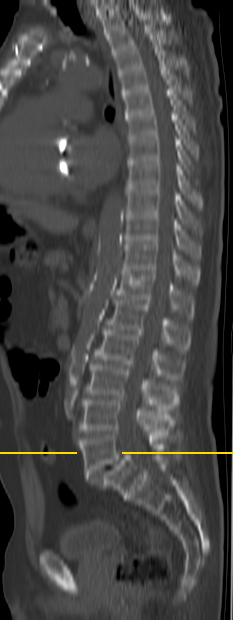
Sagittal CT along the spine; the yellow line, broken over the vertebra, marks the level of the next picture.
The line runs through the body of L5.
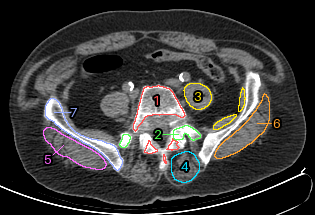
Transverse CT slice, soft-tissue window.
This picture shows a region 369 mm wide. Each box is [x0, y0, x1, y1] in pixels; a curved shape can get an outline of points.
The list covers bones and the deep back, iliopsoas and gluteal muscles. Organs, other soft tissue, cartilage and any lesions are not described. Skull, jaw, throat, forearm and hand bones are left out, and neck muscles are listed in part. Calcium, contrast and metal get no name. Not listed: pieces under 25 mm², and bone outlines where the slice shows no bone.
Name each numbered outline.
1: L5 vertebra
2: sacrum
3: left iliopsoas
4: left deep back muscles
5: right gluteus medius
6: left gluteus medius
7: right ilium
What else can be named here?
Left ilium: outline 249,73 256,74 259,79 257,103 216,145 205,164 199,156 204,140 209,134 232,125 241,115 246,102 246,81
Right deep back muscles: [125, 149, 158, 184]
Right psoas: [102, 93, 128, 117]
Right iliacus: [86, 131, 103, 137]